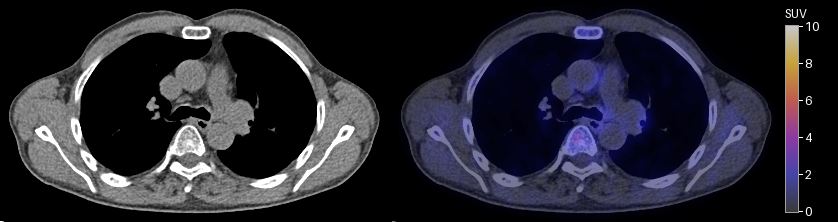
[18F]FDG PET/CT, axial slice; left: CT; right: fused PET/CT.
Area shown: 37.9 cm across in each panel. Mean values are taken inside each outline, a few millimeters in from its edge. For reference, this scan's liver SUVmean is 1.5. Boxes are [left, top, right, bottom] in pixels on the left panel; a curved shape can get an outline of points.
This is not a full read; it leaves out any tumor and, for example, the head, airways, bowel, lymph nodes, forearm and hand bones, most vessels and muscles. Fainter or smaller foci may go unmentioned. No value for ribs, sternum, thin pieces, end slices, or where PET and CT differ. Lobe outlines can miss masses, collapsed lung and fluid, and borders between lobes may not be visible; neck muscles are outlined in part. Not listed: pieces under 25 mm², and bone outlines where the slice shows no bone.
Thoracic level.
[{"structure": "lower lobe of the left lung", "location": "[217, 140, 290, 177]", "uptake": "mean SUV 0.5, well below the liver"}, {"structure": "lower lobe of the right lung", "location": "outline 171,132 173,134 164,153 149,168 129,176 113,170 132,163"}, {"structure": "upper lobe of the left lung", "location": "[225, 32, 315, 160]", "uptake": "mean SUV 0.4, well below the liver"}, {"structure": "upper lobe of the right lung", "location": "[80, 34, 209, 168]", "uptake": "mean SUV 0.4, well below the liver"}, {"structure": "aorta", "location": "[176, 60, 205, 91] and [206, 123, 233, 150]", "uptake": "mean SUV 0.9, below the liver"}, {"structure": "pulmonary artery", "location": "[208, 71, 245, 131]", "uptake": "mean SUV 0.9, below the liver"}, {"structure": "left paraspinal muscles", "location": "[194, 175, 230, 196]", "uptake": "mean SUV 0.5"}, {"structure": "right paraspinal muscles", "location": "[153, 175, 182, 196]", "uptake": "mean SUV 0.4"}, {"structure": "left scapula", "location": "outline 345,125 353,127 348,138 337,143 320,165 295,188 305,172 321,160"}, {"structure": "right scapula", "location": "outline 41,126 45,126 50,131 66,158 89,178 93,189 64,159 53,143 41,138 36,133 36,129"}, {"structure": "sternum", "location": "[182, 26, 210, 38]"}, {"structure": "vertebrae (parts of two levels)", "location": "[173, 126, 204, 154] and [170, 163, 221, 179] and [185, 184, 190, 191]", "uptake": "mean SUV 2.2"}, {"structure": "right ribs", "location": "[76, 61, 96, 100] and [71, 120, 81, 143] and [154, 151, 171, 173] and [82, 152, 96, 170] and [102, 174, 129, 185]"}, {"structure": "left ribs", "location": "[270, 37, 309, 77] and [317, 101, 324, 130] and [296, 146, 312, 168] and [251, 175, 284, 187]"}]